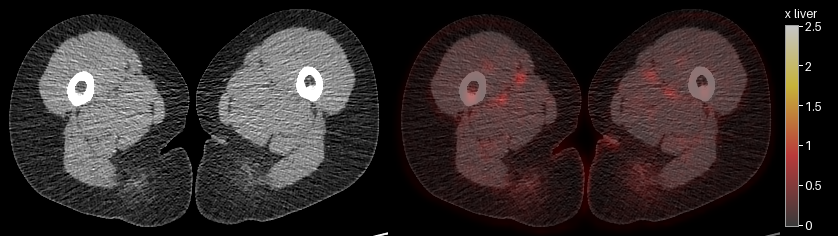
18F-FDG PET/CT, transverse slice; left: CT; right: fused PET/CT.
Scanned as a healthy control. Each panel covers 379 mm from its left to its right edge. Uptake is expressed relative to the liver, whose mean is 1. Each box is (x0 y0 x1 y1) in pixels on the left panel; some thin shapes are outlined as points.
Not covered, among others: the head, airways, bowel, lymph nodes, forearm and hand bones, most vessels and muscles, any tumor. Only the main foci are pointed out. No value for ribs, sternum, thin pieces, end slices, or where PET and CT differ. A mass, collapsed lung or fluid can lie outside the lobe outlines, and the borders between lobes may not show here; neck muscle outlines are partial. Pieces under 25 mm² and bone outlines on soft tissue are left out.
Level of the upper thighs, below the pelvic bones.
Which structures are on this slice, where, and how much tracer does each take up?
On this slice:
Left gluteus maximus: (273 133 321 182); about 0.2 x liver
Right gluteus maximus: (68 136 112 182); about 0.2 x liver
Left femur: (296 66 322 101); about 0.2 x liver
Right femur: (67 70 94 106); about 0.2 x liver